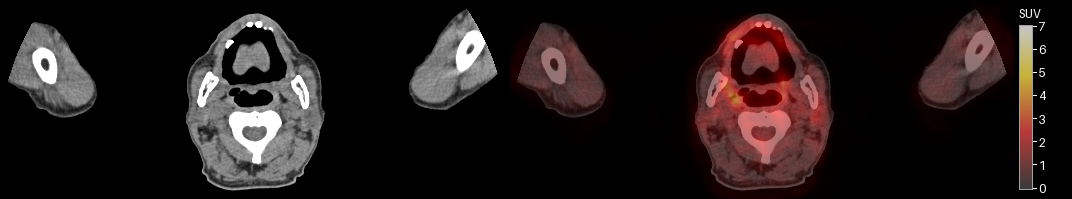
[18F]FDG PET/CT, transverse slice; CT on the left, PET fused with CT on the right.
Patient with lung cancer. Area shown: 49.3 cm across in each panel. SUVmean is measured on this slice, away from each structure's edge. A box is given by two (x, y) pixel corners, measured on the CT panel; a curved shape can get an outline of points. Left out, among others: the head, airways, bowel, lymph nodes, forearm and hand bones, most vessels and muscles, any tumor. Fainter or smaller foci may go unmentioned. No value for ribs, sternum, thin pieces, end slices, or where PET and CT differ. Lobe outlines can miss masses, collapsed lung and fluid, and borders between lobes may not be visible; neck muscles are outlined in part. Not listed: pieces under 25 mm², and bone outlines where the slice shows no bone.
Level of the upper cervical spine.
Left humerus, (456, 30)-(483, 71), mean SUV 0.8. The right humerus is at (32, 47)-(56, 83), mean SUV 0.7. Cervical vertebra, (229, 111)-(280, 162), mean SUV 1.8.
There is a focus of increased uptake at the level of the upper neck, right of the midline, in front of the spine (SUV up to 3.9 here), at (212, 77)-(233, 107). A focus of increased uptake lies at the level of the upper neck, over 4 cm in front of the spine, at (219, 31)-(232, 43); SUV up to 3.2 here. A focus of increased uptake lies at the level of the upper neck, left of the midline, in front of the spine, at (268, 79)-(278, 101); SUV up to 3.1 here. Focal uptake at the level of the upper neck, over 4 cm in front of the spine, near the midline, at (234, 23)-(258, 29): SUV up to 2.8 here. A focus of increased uptake lies at the level of the upper neck, over 4 cm in front of the spine, at (268, 35)-(274, 42); SUV up to 2.8 here.